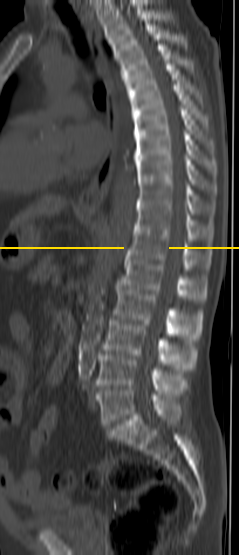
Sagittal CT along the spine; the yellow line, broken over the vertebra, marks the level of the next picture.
The line runs through the body of T12.
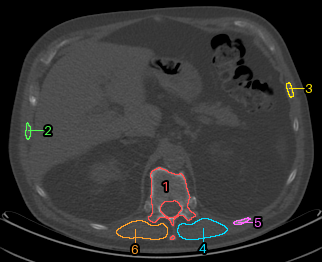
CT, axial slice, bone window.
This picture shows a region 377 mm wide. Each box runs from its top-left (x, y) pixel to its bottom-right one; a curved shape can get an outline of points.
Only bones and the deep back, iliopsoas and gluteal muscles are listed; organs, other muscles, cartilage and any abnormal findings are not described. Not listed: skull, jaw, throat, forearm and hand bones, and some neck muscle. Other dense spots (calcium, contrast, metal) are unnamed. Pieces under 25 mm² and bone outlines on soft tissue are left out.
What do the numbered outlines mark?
1: T12 vertebra
2: right 9th rib
3: left 8th rib
4: left deep back muscles
5: left 11th rib
6: right deep back muscles
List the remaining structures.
Left 9th rib: (294, 119) to (298, 130)
Left 10th rib: (287, 169) to (296, 183)
Left 12th rib: (191, 199) to (195, 207)
Right 8th rib: (30, 98) to (35, 104)
Right 10th rib: (36, 186) to (45, 196)
Right 11th rib: (90, 223) to (106, 229)
Right 12th rib: (145, 204) to (149, 209)